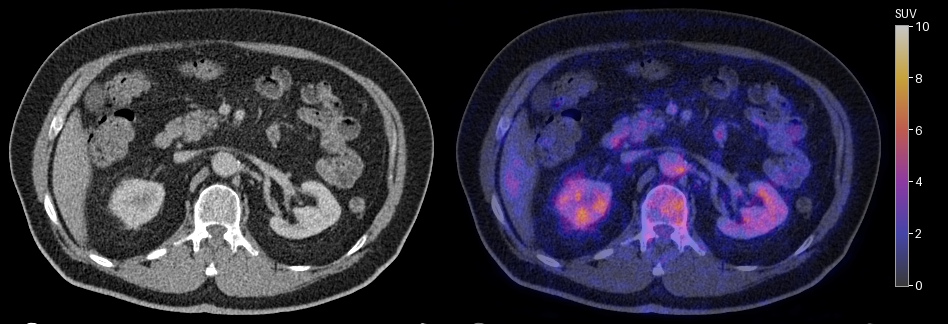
PET/CT with FDG, axial view; left: CT; right: fused PET/CT.
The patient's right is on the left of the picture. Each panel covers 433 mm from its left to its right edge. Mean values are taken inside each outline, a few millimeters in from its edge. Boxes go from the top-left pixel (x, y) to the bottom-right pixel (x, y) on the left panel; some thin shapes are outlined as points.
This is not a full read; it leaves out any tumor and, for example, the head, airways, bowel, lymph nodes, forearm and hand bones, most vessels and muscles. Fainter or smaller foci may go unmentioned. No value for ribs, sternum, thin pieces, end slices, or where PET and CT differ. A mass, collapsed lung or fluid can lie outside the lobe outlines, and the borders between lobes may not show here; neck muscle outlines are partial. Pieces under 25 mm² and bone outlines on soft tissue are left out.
The slice passes through the abdomen.
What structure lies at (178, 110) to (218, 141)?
Pancreas, mean SUV 2.3.
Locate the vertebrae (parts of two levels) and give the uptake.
Outline (212, 185) (223, 185) (237, 194) (238, 230) (257, 255) (242, 244) (233, 250) (229, 240) (224, 238) (229, 228) (220, 222) (206, 225) (208, 235) (198, 240) (197, 250) (193, 249) (191, 239) (173, 244) (195, 230) (195, 205) (199, 194) and (207, 264) to (215, 273); mean SUV 3.9.
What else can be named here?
Right paraspinal muscles: (126, 247) to (206, 289); mean SUV 0.9
Right ribs: (50, 119) to (60, 132) and (44, 194) to (55, 219) and (147, 250) to (163, 258) and (90, 254) to (111, 266)
IVC: (173, 151) to (192, 161)
Left paraspinal muscles: (219, 250) to (294, 293); mean SUV 0.9
Right kidney: (109, 177) to (165, 227); mean SUV 4.2
Liver: (52, 110) to (91, 242); mean SUV 1.8
Left kidney: (270, 180) to (340, 238); mean SUV 3.6
Aorta: (212, 151) to (238, 176); mean SUV 3.3
Gallbladder: (86, 88) to (101, 109)
Left ribs: (349, 234) to (366, 253) and (290, 267) to (309, 270)
Increased uptake in or close to the left kidney lies at (312, 189) to (323, 203); SUV up to 5.7 here. Increased uptake in or close to the right kidney lies at (128, 191) to (133, 200), (129, 207) to (142, 224) and (145, 196) to (158, 213); brightest of these: SUV up to 6.7 here.